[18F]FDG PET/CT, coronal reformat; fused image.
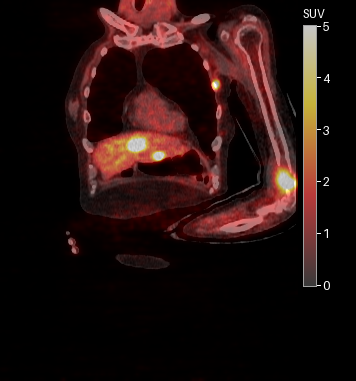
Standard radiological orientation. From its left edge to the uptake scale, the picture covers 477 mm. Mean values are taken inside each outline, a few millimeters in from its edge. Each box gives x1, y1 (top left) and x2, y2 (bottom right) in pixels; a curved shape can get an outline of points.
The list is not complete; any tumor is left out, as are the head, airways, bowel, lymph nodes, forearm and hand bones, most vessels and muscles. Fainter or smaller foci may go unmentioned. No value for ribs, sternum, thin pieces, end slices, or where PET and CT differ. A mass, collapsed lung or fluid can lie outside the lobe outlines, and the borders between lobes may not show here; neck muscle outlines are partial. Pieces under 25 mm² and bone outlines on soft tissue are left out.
The plane lies in the front part of the trunk.
Liver x1=93 y1=131 x2=187 y2=177: SUVmean 2.1 outside the foci. Right middle lobe, x1=87 y1=92 x2=126 y2=140, SUVmean 0.2. Left upper lobe, x1=143 y1=45 x2=215 y2=157, SUVmean 0.3. The right upper lobe is at x1=87 y1=49 x2=134 y2=104, SUVmean 0.3. The left thyroid lobe is at x1=138 y1=8 x2=145 y2=20. Right thyroid lobe: x1=132 y1=9 x2=137 y2=20. Myocardium: x1=169 y1=109 x2=187 y2=129. The right ventricle is at x1=131 y1=90 x2=175 y2=132, SUVmean 1.2. Left clavicle x1=155 y1=23 x2=176 y2=38 and x1=191 y1=13 x2=207 y2=23: SUVmean 1.2. The right clavicle is at x1=101 y1=8 x2=137 y2=37, SUVmean 1.3. Left humerus, outline 247,23 254,24 261,34 260,59 277,121 287,148 291,167 292,189 295,195 295,202 289,209 282,209 280,205 280,199 285,194 280,167 277,164 260,101 250,74 247,56 235,42 238,28, SUVmean 0.9 outside the focus. The left scapula is at x1=243 y1=15 x2=255 y2=23 and x1=221 y1=32 x2=227 y2=37. Sternum: x1=130 y1=34 x2=162 y2=46. The right ribs are at x1=113 y1=36 x2=120 y2=46 and x1=101 y1=47 x2=105 y2=55 and x1=91 y1=68 x2=95 y2=76 and x1=84 y1=86 x2=88 y2=97 and x1=83 y1=111 x2=89 y2=121 and x1=82 y1=139 x2=90 y2=151. Left ribs at x1=174 y1=32 x2=182 y2=44 and x1=191 y1=45 x2=197 y2=50 and x1=204 y1=60 x2=208 y2=68 and x1=212 y1=83 x2=215 y2=89 and x1=216 y1=105 x2=220 y2=117 and x1=212 y1=135 x2=220 y2=149.
A focus of increased uptake lies in the liver, at x1=127 y1=137 x2=145 y2=151; peak above SUV 5, the top of the scale. A focus of increased uptake lies in the liver, at x1=153 y1=152 x2=163 y2=160; peak above SUV 5, the top of the scale. There is a focus of increased uptake at the edge of the left humerus (peak above SUV 5, the top of the scale), at x1=277 y1=171 x2=295 y2=190. A focus of increased uptake lies in the chest, left of the midline, next to the left upper lobe and a left rib, at x1=213 y1=81 x2=218 y2=87; peak above SUV 5, the top of the scale.